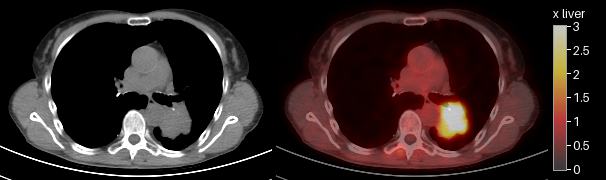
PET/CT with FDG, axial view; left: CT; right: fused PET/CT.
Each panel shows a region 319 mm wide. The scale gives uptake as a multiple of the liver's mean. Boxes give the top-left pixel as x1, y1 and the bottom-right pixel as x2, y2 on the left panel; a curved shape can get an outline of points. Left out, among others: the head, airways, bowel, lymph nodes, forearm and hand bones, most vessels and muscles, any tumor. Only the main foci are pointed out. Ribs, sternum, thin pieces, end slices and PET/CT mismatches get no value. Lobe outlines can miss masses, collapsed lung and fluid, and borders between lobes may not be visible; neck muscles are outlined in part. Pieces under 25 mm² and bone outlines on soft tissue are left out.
The slice passes through the chest.
Outlined structures:
Left lower lobe: outline 195,123 204,129 202,133 194,142 180,149 165,147 154,134 154,129 157,127 163,138 175,141 190,135
Right lower lobe: x1=54 y1=94 x2=147 y2=147; mean uptake 0.2 times the liver's
Left upper lobe: x1=149 y1=20 x2=222 y2=128; mean uptake 0.2 times the liver's
Right upper lobe: x1=52 y1=24 x2=154 y2=99; mean uptake 0.2 times the liver's
Aorta: x1=132 y1=45 x2=157 y2=70 and x1=145 y1=106 x2=160 y2=125; mean uptake 0.7 times the liver's
Pulmonary artery: x1=127 y1=60 x2=170 y2=89 and x1=177 y1=106 x2=185 y2=116; mean uptake 0.8 times the liver's
Left deep back muscles: x1=136 y1=151 x2=160 y2=164
Right deep back muscles: x1=108 y1=149 x2=128 y2=161
Left scapula: x1=199 y1=116 x2=236 y2=151
Right scapula: x1=30 y1=113 x2=62 y2=147
Sternum: x1=128 y1=17 x2=150 y2=25
Vertebrae (parts of two levels): outline 131,111 142,117 143,138 155,148 157,154 142,147 122,147 113,153 109,152 109,148 124,137 123,121 and x1=130 y1=150 x2=136 y2=158; mean uptake 0.7 times the liver's
Right ribs: x1=56 y1=36 x2=71 y2=56 and x1=45 y1=77 x2=49 y2=91 and x1=49 y1=102 x2=56 y2=115 and x1=54 y1=120 x2=62 y2=134 and x1=70 y1=142 x2=95 y2=153
Left ribs: x1=207 y1=34 x2=220 y2=55 and x1=223 y1=78 x2=227 y2=93 and x1=214 y1=106 x2=221 y2=120 and x1=198 y1=130 x2=208 y2=145 and x1=154 y1=145 x2=182 y2=157
There is a focus of increased uptake in the left lung field, in or next to the left lower lobe (peak above 3 times the liver's mean, the top of the scale), at x1=161 y1=101 x2=192 y2=138.